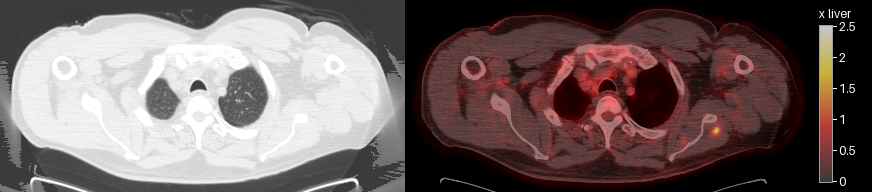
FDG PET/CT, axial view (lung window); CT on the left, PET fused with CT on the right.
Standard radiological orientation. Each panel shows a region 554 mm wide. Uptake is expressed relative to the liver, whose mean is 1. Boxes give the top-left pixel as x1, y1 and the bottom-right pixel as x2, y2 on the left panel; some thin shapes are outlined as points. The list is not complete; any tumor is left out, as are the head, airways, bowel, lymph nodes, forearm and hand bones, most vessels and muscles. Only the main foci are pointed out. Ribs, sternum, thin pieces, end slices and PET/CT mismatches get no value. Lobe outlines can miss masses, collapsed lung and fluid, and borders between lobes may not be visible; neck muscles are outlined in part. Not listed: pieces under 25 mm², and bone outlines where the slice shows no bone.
Lower neck and top of the chest.
Left lower lobe: x1=231 y1=124 x2=242 y2=127. Left upper lobe, x1=218 y1=66 x2=266 y2=125, mean uptake 0.2 times the liver's. The right upper lobe is at x1=145 y1=78 x2=178 y2=119, mean uptake 0.2 times the liver's. Left deep back muscles, x1=203 y1=129 x2=224 y2=150, mean uptake 0.3 times the liver's. Right deep back muscles x1=169 y1=127 x2=193 y2=149: mean uptake 0.3 times the liver's. The right clavicle is at x1=175 y1=54 x2=186 y2=68. Left humerus x1=325 y1=55 x2=344 y2=73: mean uptake 0.4 times the liver's. Right humerus x1=52 y1=56 x2=76 y2=79: mean uptake 0.3 times the liver's. The left scapula is at outline 298,114 306,115 306,121 296,123 290,138 280,145 275,152 268,153 261,160 260,157 264,153 272,150 290,135 293,120, mean uptake 0.4 times the liver's. The right scapula is at outline 84,93 99,103 102,123 106,130 138,156 137,158 126,157 123,147 108,135 98,117 83,106, mean uptake 0.4 times the liver's. Sternum at x1=176 y1=44 x2=218 y2=62. Vertebrae (parts of two levels), outline 197,96 206,99 211,110 205,112 199,109 193,111 190,116 197,122 212,119 200,134 199,146 191,125 181,119 187,114 189,101 and x1=213 y1=124 x2=225 y2=135 and x1=176 y1=125 x2=181 y2=129, mean uptake 0.7 times the liver's. Right ribs at outline 155,56 164,56 162,70 141,94 139,89 154,66 and x1=135 y1=110 x2=152 y2=124. The left ribs are at x1=227 y1=47 x2=248 y2=69 and x1=260 y1=62 x2=275 y2=95 and outline 214,113 236,129 255,130 256,132 246,138 236,137 226,131.
A focus of increased uptake lies at the level of the lower neck or upper chest, 15 cm left of the midline, at x1=305 y1=128 x2=309 y2=133; peak uptake 2.0 times the liver's mean.